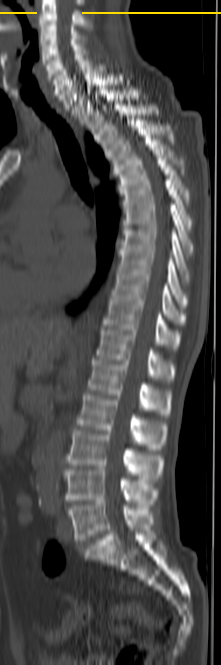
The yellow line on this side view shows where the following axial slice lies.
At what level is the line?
The line crosses the C2 vertebral body.
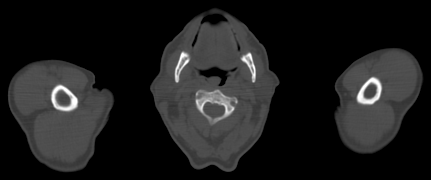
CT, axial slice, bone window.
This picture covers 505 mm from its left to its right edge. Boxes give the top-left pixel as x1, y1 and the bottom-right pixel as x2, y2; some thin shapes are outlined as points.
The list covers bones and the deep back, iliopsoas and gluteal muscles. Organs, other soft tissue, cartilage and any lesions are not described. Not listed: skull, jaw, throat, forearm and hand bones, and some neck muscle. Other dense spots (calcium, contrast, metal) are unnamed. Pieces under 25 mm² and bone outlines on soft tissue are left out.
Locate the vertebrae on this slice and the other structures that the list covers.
Structures:
C2 vertebra: x1=195 y1=90 x2=237 y2=124
Left humerus: x1=356 y1=76 x2=381 y2=105
Right humerus: x1=51 y1=84 x2=77 y2=111